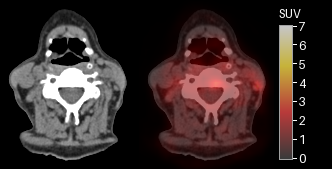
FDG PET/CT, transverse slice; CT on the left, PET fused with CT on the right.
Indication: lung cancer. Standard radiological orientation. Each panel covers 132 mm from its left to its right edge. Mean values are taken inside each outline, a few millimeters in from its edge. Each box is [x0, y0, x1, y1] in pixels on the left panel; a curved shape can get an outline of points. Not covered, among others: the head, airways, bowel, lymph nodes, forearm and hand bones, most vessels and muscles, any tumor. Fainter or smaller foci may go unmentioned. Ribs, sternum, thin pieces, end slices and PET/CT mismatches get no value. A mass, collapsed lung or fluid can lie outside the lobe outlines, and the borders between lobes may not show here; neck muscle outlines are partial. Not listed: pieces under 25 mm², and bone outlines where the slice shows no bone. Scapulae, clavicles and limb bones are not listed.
Middle of the neck.
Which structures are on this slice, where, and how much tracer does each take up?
[{"structure": "cervical vertebra", "location": "outline 66,69 78,69 85,75 96,72 95,76 85,78 91,85 94,81 101,81 95,85 98,96 83,100 76,111 78,124 72,111 65,120 66,108 55,97 43,96 46,85 42,80 46,79 46,74 58,77", "uptake": "SUVmean 1.8"}]